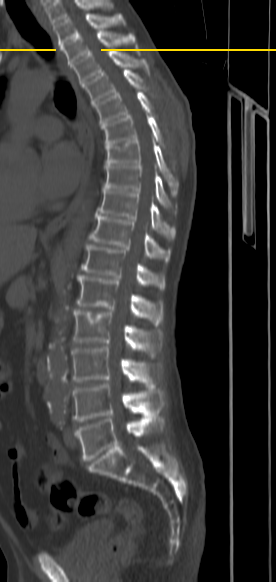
Sagittal CT along the spine; the yellow line, broken over the vertebra, marks the level of the next picture.
Level: T3.
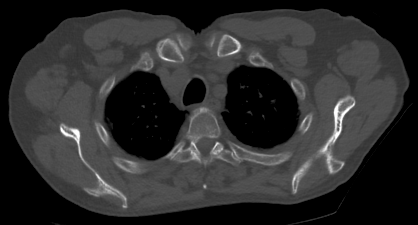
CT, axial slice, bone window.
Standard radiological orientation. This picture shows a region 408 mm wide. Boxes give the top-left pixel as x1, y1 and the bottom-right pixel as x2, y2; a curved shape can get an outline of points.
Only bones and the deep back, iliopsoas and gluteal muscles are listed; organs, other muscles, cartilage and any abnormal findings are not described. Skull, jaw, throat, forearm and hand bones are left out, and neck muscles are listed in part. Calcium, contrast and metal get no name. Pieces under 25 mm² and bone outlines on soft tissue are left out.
The T3 vertebra is at x1=187 y1=109 x2=219 y2=138. Part of T4 at x1=175 y1=142 x2=198 y2=164 and x1=211 y1=143 x2=238 y2=165. Left 1st rib: x1=249 y1=54 x2=272 y2=68. Left 2nd rib: x1=292 y1=81 x2=304 y2=99. Left 3rd rib: x1=298 y1=116 x2=310 y2=133. Left 4th rib at outline 229,142 257,154 287,154 287,157 275,164 240,159 230,149. Right 1st rib at x1=131 y1=54 x2=151 y2=71. Right 2nd rib: x1=99 y1=79 x2=113 y2=99. Right 3rd rib at x1=96 y1=124 x2=108 y2=146. Right 4th rib at x1=115 y1=159 x2=145 y2=173 and x1=168 y1=140 x2=185 y2=158. Sternum: x1=177 y1=36 x2=188 y2=49 and x1=209 y1=37 x2=215 y2=45. The left clavicle is at x1=216 y1=34 x2=243 y2=56. Right clavicle: x1=155 y1=38 x2=183 y2=62. Left scapula: outline 345,94 350,94 355,104 343,118 342,130 334,147 334,154 343,165 330,173 321,157 314,158 294,192 294,173 330,134 334,105. The right scapula is at outline 63,123 79,129 84,159 125,195 125,207 117,196 94,195 85,190 94,184 95,178 81,159 75,141 60,131. Left deep back muscles: x1=209 y1=161 x2=242 y2=185. Right deep back muscles at x1=169 y1=163 x2=200 y2=190.